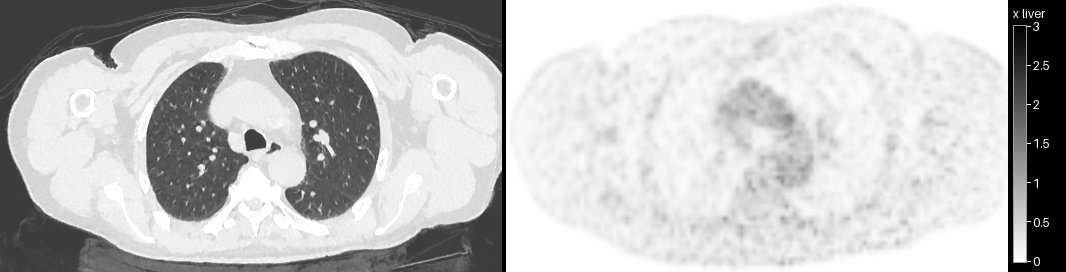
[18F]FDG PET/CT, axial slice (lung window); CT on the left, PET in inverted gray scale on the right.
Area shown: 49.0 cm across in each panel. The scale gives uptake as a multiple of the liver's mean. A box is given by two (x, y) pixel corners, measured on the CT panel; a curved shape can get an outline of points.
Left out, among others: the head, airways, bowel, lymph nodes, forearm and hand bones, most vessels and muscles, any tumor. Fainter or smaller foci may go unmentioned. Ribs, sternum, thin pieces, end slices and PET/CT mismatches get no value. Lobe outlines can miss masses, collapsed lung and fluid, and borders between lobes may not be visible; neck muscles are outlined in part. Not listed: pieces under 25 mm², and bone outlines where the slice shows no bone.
Chest.
The left lower lobe is at (286, 174)-(357, 220), mean uptake 0.2 times the liver's. Left upper lobe, (269, 49)-(380, 199), mean uptake 0.2 times the liver's. Right upper lobe (145, 60)-(248, 222): mean uptake 0.2 times the liver's. The aorta is at (231, 82)-(282, 125) and (269, 152)-(305, 185), mean uptake 0.8 times the liver's. Left deep back muscles, (261, 219)-(295, 240), mean uptake 0.3 times the liver's. The right deep back muscles are at (221, 218)-(250, 240), mean uptake 0.5 times the liver's. Left humerus (432, 72)-(456, 100): mean uptake 0.2 times the liver's. Right humerus (70, 88)-(93, 116): mean uptake 0.3 times the liver's. The left scapula is at outline (412, 174) (422, 178) (419, 188) (405, 198) (397, 219) (385, 231) (378, 234) (378, 229) (390, 224) (397, 216) (403, 202) (406, 181). The right scapula is at outline (113, 183) (118, 184) (121, 189) (125, 214) (132, 225) (139, 230) (140, 234) (152, 238) (153, 242) (140, 237) (126, 220) (122, 206) (116, 200) (105, 196) (103, 189), mean uptake 0.3 times the liver's. The sternum is at (243, 35)-(274, 59). Vertebrae (parts of two levels), (236, 167)-(273, 200) and (262, 201)-(272, 211) and (239, 203)-(249, 211) and (239, 210)-(269, 235) and (273, 213)-(287, 228) and (224, 218)-(235, 228), mean uptake 0.6 times the liver's. Right ribs: (139, 98)-(153, 137) and (139, 172)-(149, 191) and outline (231, 187) (238, 194) (239, 202) (231, 209) (221, 228) (216, 233) (197, 233) (199, 227) (208, 223) (228, 205) (231, 200) and (153, 210)-(167, 229). Left ribs: (347, 55)-(375, 92) and (376, 147)-(387, 178) and outline (277, 189) (281, 190) (279, 197) (291, 211) (311, 223) (329, 227) (329, 234) (314, 234) (292, 226) (289, 218) (271, 200) and (353, 196)-(370, 218).